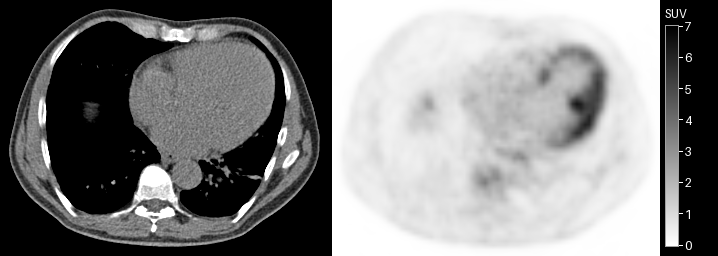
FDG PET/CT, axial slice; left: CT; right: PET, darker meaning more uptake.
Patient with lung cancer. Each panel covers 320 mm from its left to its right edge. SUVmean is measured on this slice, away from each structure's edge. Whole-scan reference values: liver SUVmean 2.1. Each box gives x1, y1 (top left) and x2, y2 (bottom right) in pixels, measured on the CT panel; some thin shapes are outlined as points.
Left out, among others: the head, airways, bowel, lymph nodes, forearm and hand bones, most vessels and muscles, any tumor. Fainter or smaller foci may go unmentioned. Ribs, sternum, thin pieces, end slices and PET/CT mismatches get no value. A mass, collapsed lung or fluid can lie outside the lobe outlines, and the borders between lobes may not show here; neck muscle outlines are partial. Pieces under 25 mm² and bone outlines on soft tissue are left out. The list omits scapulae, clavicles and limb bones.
Chest.
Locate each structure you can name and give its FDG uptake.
Outlined structures:
- Left lower lobe: x1=180 y1=153 x2=264 y2=217; SUVmean 0.8, well below the liver
- Right lower lobe: x1=46 y1=102 x2=150 y2=214 and x1=153 y1=150 x2=159 y2=159; SUVmean 0.7, well below the liver
- Right middle lobe: x1=46 y1=22 x2=171 y2=118; SUVmean 0.5, well below the liver
- Left upper lobe: outline 254,39 273,56 281,70 284,84 284,111 281,126 264,169 254,161 237,154 253,145 263,135 278,96 279,70 271,56 255,43; SUVmean 0.7, well below the liver
- Myocardium: outline 240,47 254,50 267,65 271,78 270,109 250,137 233,148 220,149 215,146 215,141 241,132 259,111 263,92 259,67 250,57 242,55 228,65 211,91 191,91 191,87 205,78 226,55; SUVmean 3.9, above the liver
- Left atrium: x1=152 y1=112 x2=214 y2=152; SUVmean 1.8, similar to the liver
- Right atrium: x1=129 y1=65 x2=171 y2=124; SUVmean 1.6, below the liver
- Left ventricle: x1=185 y1=56 x2=262 y2=140; SUVmean 2.5, above the liver
- Right ventricle: x1=160 y1=42 x2=241 y2=89; SUVmean 1.6, below the liver
- Aorta: x1=172 y1=159 x2=202 y2=189; SUVmean 1.6, below the liver
- Left deep back muscles: x1=160 y1=219 x2=201 y2=235; SUVmean 0.8
- Right deep back muscles: x1=117 y1=216 x2=148 y2=232; SUVmean 0.8
- Sternum: x1=162 y1=28 x2=191 y2=41
- Vertebrae (parts of three levels): x1=138 y1=167 x2=174 y2=200 and x1=138 y1=206 x2=145 y2=211 and x1=161 y1=207 x2=171 y2=211 and x1=135 y1=210 x2=174 y2=222 and x1=150 y1=224 x2=155 y2=231; SUVmean 2.2
- Right ribs: x1=51 y1=35 x2=73 y2=64 and x1=38 y1=101 x2=45 y2=126 and x1=41 y1=141 x2=50 y2=168 and x1=57 y1=190 x2=76 y2=215 and x1=112 y1=195 x2=138 y2=217
- Left ribs: x1=283 y1=72 x2=290 y2=98 and x1=277 y1=129 x2=285 y2=144 and x1=265 y1=158 x2=274 y2=180 and x1=171 y1=197 x2=179 y2=210 and x1=232 y1=199 x2=253 y2=221